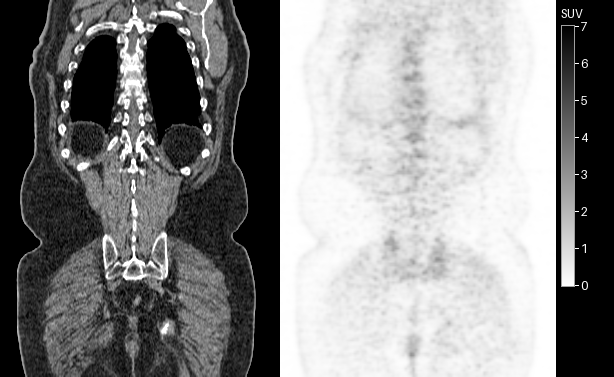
PET/CT with FDG, coronal view; CT on the left, PET in inverted gray scale on the right.
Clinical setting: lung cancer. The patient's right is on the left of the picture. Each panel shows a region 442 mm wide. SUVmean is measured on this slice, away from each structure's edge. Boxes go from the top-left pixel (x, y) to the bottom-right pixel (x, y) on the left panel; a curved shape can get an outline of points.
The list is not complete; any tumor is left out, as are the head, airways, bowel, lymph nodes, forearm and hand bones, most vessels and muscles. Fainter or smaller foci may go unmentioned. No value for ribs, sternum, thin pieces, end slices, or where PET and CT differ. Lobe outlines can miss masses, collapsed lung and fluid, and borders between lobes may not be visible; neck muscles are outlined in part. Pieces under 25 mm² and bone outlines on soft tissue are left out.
The plane lies in the back part of the trunk.
Left lower lobe, (146, 24) to (199, 140), SUVmean 0.6. The right lower lobe is at (70, 36) to (116, 128), SUVmean 0.6. Left deep back muscles (136, 161) to (176, 258) and (138, 0) to (156, 18): SUVmean 0.8. Right deep back muscles (85, 163) to (130, 260) and (110, 0) to (131, 22): SUVmean 0.8. The left gluteus maximus is at (175, 240) to (227, 376), SUVmean 0.7. Right gluteus maximus, (46, 242) to (109, 376), SUVmean 0.6. Left ilium (152, 231) to (167, 275): SUVmean 1.8. The left ischium is at (160, 323) to (168, 338). Right ilium (102, 233) to (116, 267): SUVmean 1.7. Sacrum (106, 249) to (163, 278): SUVmean 1.5. Left scapula: outline (207, 0) (212, 1) (203, 15) (203, 29) (209, 53) (206, 67) (205, 58) (207, 57) (207, 45) (205, 39) (202, 37) (202, 17) (200, 14) (193, 14) (185, 8) (179, 8) (178, 4) (181, 4) (183, 8) (189, 11) (199, 13) (205, 7). The right scapula is at (77, 21) to (82, 29). Vertebrae (parts of 15 levels) (133, 6) to (135, 14) and (149, 11) to (154, 18) and (127, 15) to (142, 23) and (116, 24) to (131, 31) and (136, 24) to (143, 33) and (122, 38) to (128, 52) and (135, 39) to (139, 52) and (122, 54) to (140, 67) and (122, 68) to (142, 82) and (122, 83) to (142, 97) and (124, 99) to (129, 110) and (136, 99) to (142, 110) and (122, 114) to (128, 125) and (139, 114) to (143, 125) and (120, 131) to (130, 153) and (136, 131) to (144, 151) and (141, 148) to (147, 160) and (119, 150) to (123, 160) and (124, 158) to (142, 172) and (131, 180) to (135, 192) and (131, 199) to (135, 215) and (132, 219) to (135, 230) and (132, 234) to (135, 241): SUVmean 1.8. Right ribs: (85, 23) to (114, 35) and (118, 34) to (122, 42) and (74, 45) to (82, 53) and (120, 51) to (121, 57) and (68, 62) to (75, 70) and (120, 66) to (122, 72) and (63, 81) to (69, 91) and (118, 94) to (123, 104) and (61, 101) to (67, 112) and (115, 113) to (121, 121) and (58, 124) to (64, 136) and (108, 137) to (117, 149) and (61, 150) to (67, 157) and (77, 163) to (85, 170). Left ribs: (160, 11) to (182, 20) and (146, 24) to (154, 29) and (181, 28) to (189, 35) and (141, 38) to (145, 44) and (188, 41) to (194, 52) and (140, 51) to (142, 57) and (192, 58) to (198, 68) and (197, 77) to (202, 87) and (143, 96) to (145, 102) and (200, 99) to (206, 110) and (144, 114) to (150, 119) and (204, 124) to (210, 134) and (147, 135) to (153, 143) and (202, 150) to (208, 157) and (182, 167) to (189, 173).